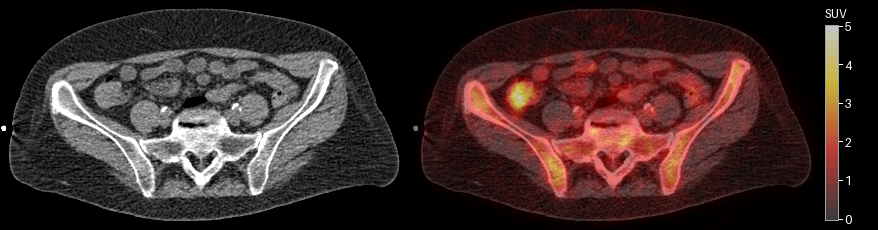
PET/CT with FDG, axial view; CT on the left, PET fused with CT on the right.
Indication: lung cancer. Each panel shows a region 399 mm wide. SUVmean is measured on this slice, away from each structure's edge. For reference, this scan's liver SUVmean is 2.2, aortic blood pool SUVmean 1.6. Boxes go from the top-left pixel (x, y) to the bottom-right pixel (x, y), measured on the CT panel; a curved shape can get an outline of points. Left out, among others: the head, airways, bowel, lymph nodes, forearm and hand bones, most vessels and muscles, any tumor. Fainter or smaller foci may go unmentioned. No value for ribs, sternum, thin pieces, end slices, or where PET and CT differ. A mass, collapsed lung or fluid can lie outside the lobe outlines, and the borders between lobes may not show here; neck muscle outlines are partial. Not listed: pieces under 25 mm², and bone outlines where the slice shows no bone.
Pelvic level.
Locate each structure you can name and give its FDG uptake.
Left iliac artery: (231, 103) to (240, 109). Right iliac artery at (161, 106) to (170, 114). Left iliac vein: (225, 110) to (240, 125). Right iliac vein at (161, 115) to (169, 125). The left deep back muscles are at (208, 172) to (243, 196), SUVmean about 0.7. Right deep back muscles (159, 172) to (195, 197): SUVmean about 0.7. The left gluteus maximus is at (271, 155) to (312, 183), SUVmean about 0.6. Right gluteus maximus at (111, 174) to (132, 186). The left gluteus medius is at outline (334, 86) (340, 86) (344, 95) (343, 117) (337, 128) (289, 162) (274, 166) (274, 158) (288, 135) (321, 108), SUVmean about 0.7. Right gluteus medius outline (57, 118) (73, 121) (109, 141) (126, 158) (132, 173) (122, 173) (109, 163) (74, 148) (57, 131): SUVmean about 0.7. Left psoas (241, 95) to (267, 122): SUVmean about 0.8. Left iliacus, outline (308, 87) (306, 100) (298, 111) (277, 125) (267, 126) (282, 107) (300, 100), SUVmean about 1.1. Right psoas (131, 101) to (160, 129): SUVmean about 0.7. The right iliacus is at (100, 117) to (135, 134). Left ilium outline (324, 58) (335, 61) (337, 68) (330, 75) (323, 97) (281, 138) (267, 167) (261, 193) (251, 194) (247, 167) (256, 156) (262, 137) (267, 130) (286, 123) (301, 109): SUVmean about 2.3. Right ilium outline (60, 78) (67, 80) (76, 100) (97, 121) (138, 143) (155, 174) (152, 197) (144, 196) (130, 161) (109, 136) (63, 112) (54, 111) (51, 92) (53, 84): SUVmean about 2.3. Sacrum (139, 123) to (261, 188): SUVmean about 2.0.
Further areas of uptake in the abdomen or pelvis: (102, 90) to (111, 103); peak SUV 4.6 in this picture.